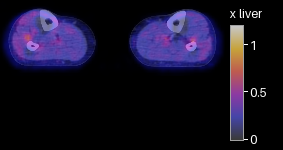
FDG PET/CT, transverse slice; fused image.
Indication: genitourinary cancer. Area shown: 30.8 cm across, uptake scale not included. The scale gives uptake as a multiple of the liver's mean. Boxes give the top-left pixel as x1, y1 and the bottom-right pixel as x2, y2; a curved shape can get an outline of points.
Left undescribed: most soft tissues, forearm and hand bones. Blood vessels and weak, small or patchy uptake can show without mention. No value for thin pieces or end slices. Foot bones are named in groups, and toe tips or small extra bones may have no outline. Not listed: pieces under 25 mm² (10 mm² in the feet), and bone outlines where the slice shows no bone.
Lower legs.
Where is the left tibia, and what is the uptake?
At x1=167 y1=11 x2=185 y2=32; mean uptake 0.2 times the liver's.
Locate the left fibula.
At x1=186 y1=41 x2=196 y2=51.
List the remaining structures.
Right tibia: x1=40 y1=10 x2=57 y2=30; mean uptake 0.2 times the liver's
Right fibula: x1=27 y1=41 x2=37 y2=50